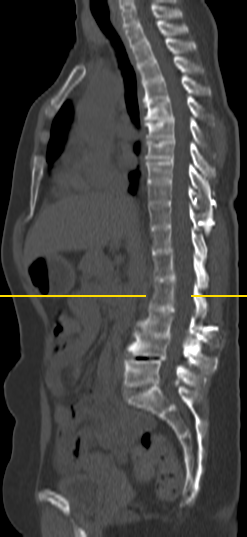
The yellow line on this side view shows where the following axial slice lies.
The slice is at L2.
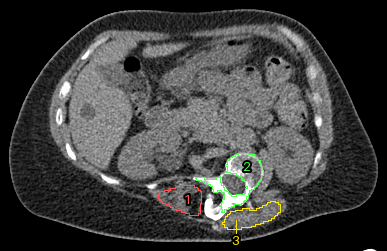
CT, axial slice, soft-tissue window.
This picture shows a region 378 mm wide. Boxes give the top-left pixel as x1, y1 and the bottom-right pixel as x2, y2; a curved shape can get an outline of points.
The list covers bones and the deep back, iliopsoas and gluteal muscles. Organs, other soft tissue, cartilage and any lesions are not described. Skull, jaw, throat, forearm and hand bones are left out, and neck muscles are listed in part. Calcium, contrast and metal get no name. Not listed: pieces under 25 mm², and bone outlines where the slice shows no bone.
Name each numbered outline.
1: right deep back muscles
2: L2 vertebra
3: left deep back muscles
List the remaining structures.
Left 10th rib: x1=316 y1=117 x2=320 y2=124
Left 11th rib: x1=315 y1=154 x2=318 y2=163
Right 8th rib: x1=59 y1=84 x2=69 y2=95
Right 9th rib: x1=56 y1=108 x2=61 y2=123
Right 10th rib: x1=67 y1=144 x2=74 y2=158
Right 11th rib: x1=101 y1=174 x2=117 y2=183
Right 12th rib: x1=147 y1=184 x2=155 y2=188
Right psoas: x1=192 y1=156 x2=201 y2=167